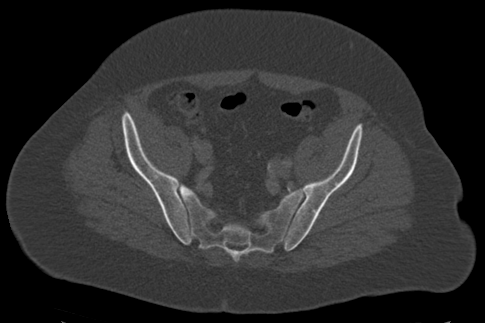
CT, axial slice, bone window.
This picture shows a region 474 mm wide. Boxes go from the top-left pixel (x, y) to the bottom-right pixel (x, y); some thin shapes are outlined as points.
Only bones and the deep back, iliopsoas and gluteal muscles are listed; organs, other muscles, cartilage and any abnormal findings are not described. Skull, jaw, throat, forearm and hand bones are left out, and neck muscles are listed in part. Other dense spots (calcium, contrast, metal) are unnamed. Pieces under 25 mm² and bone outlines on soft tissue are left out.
The slice passes through the pelvis.
The left ilium is at outline (359, 124) (363, 133) (354, 172) (326, 200) (307, 235) (294, 248) (285, 250) (288, 228) (305, 199) (304, 186) (324, 179) (338, 167) (351, 134). Right ilium at outline (124, 111) (134, 122) (146, 156) (156, 167) (177, 180) (177, 193) (188, 222) (188, 244) (176, 238) (152, 188) (130, 164) (121, 123). Sacrum at outline (179, 186) (192, 191) (198, 202) (214, 213) (205, 223) (206, 230) (213, 234) (224, 226) (237, 225) (256, 236) (264, 236) (269, 228) (258, 221) (259, 217) (275, 210) (290, 193) (301, 191) (303, 196) (289, 220) (283, 241) (278, 242) (271, 253) (252, 250) (246, 255) (242, 253) (235, 261) (217, 245) (198, 247) (199, 240) (190, 233) (189, 211) (179, 195). Left deep back muscles at (248, 254) to (265, 265). Right deep back muscles: (206, 248) to (230, 264). The left gluteus maximus is at (288, 214) to (405, 268). Right gluteus maximus: (78, 198) to (183, 259). Left gluteus medius: (323, 140) to (410, 225). The right gluteus medius is at (67, 121) to (159, 216). Left gluteus minimus: outline (368, 131) (379, 135) (382, 142) (374, 151) (365, 176) (350, 190) (338, 193) (357, 165) (361, 135). Right gluteus minimus at outline (112, 115) (119, 121) (123, 150) (142, 181) (140, 183) (118, 167) (112, 153) (107, 125) (107, 118). The left iliopsoas is at (294, 112) to (357, 182). The right iliopsoas is at (127, 103) to (190, 174).